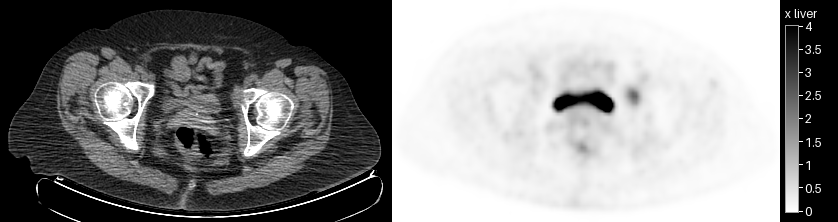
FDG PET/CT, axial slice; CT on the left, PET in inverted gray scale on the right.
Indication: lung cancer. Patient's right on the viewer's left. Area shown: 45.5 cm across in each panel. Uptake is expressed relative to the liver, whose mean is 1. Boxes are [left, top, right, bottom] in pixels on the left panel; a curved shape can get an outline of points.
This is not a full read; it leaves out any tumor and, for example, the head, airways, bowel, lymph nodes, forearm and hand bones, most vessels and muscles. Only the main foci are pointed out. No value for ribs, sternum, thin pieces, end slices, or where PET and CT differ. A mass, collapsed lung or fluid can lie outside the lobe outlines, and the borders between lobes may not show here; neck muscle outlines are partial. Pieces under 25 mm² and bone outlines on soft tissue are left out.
The slice passes through the pelvis.
[{"structure": "urinary bladder", "location": "[204, 97, 217, 113] and [163, 100, 177, 111]", "uptake": "peak over 4 x liver, where the scale ends"}, {"structure": "left external iliac or femoral artery", "location": "[250, 74, 257, 79]"}, {"structure": "right external iliac or femoral artery", "location": "[135, 66, 142, 72]"}, {"structure": "left external iliac or femoral vein", "location": "[243, 77, 251, 85]"}, {"structure": "right external iliac or femoral vein", "location": "[141, 72, 150, 81]"}, {"structure": "left gluteus maximus", "location": "outline 321,135 326,140 323,148 293,172 252,188 220,194 210,192 211,182 235,177 254,165 280,156 300,143", "uptake": "mean uptake 0.2 times the liver's"}, {"structure": "right gluteus maximus", "location": "outline 67,123 82,127 131,161 169,178 173,187 169,191 163,191 121,178 101,168 70,135 66,129", "uptake": "mean uptake 0.2 times the liver's"}, {"structure": "left gluteus medius", "location": "[312, 88, 325, 111]"}, {"structure": "right gluteus medius", "location": "[59, 65, 79, 118]", "uptake": "mean uptake 0.3 times the liver's"}, {"structure": "left gluteus minimus", "location": "[298, 83, 308, 119]"}, {"structure": "right gluteus minimus", "location": "[75, 86, 89, 115]"}, {"structure": "left iliopsoas", "location": "[257, 68, 283, 88]", "uptake": "mean uptake 0.3 times the liver's"}, {"structure": "right iliopsoas", "location": "[109, 58, 136, 79]", "uptake": "mean uptake 0.3 times the liver's"}, {"structure": "left hip bone around the acetabulum", "location": "[239, 88, 279, 156]", "uptake": "mean uptake 0.4 times the liver's outside the focus"}, {"structure": "right hip bone around the acetabulum", "location": "[107, 82, 153, 149]", "uptake": "mean uptake 0.5 times the liver's"}, {"structure": "left femur", "location": "[255, 91, 293, 131]", "uptake": "mean uptake 0.1 times the liver's"}, {"structure": "right femur", "location": "[94, 81, 132, 122]", "uptake": "mean uptake 0.2 times the liver's"}]
Increased uptake in or close to the urinary bladder lies at [161, 90, 222, 112]; peak over 4 x liver, where the scale ends.
There is a focus of increased uptake over the left hip bone around the acetabulum (peak uptake 2.4 times the liver's mean), at [239, 92, 245, 99].